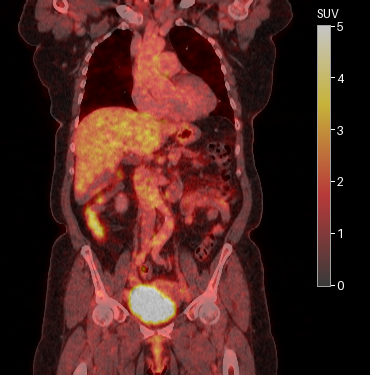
PET/CT with FDG, coronal view; fused image.
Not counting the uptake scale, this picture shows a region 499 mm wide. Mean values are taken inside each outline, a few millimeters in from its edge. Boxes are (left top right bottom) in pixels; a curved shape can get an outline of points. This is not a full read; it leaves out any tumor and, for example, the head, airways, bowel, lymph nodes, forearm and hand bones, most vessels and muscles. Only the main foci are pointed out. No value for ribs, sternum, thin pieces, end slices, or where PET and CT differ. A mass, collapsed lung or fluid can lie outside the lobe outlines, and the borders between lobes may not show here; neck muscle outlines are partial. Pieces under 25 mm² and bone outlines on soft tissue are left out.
The plane lies in the middle of the trunk.
| Structure | Location | Uptake |
|---|---|---|
| urinary bladder | (128 289 174 325) | peak above SUV 5, the top of the scale |
| gallbladder | (124 157 128 162) | - |
| right kidney | (115 193 127 211) | - |
| liver | (74 107 184 203) | SUVmean 2.5 |
| left lower lobe | (211 101 233 121) | - |
| right lower lobe | outline 117,103 120,105 128,105 131,103 134,110 128,106 100,106 99,108 88,111 80,119 81,109 84,109 85,107 95,107 96,105 116,105 | - |
| right middle lobe | (81 79 131 108) | SUVmean 0.5 |
| left upper lobe | (169 26 227 100) | SUVmean 0.6 |
| right upper lobe | (86 30 130 81) | SUVmean 0.6 |
| pancreas | (168 148 198 160) | SUVmean 1.7 |
| stomach | (176 124 200 145) | SUVmean 1.8 |
| left thyroid lobe | (154 9 157 14) | - |
| myocardium | outline 178,77 195,77 205,82 215,97 216,102 213,110 195,119 181,119 168,111 164,103 168,103 178,111 186,112 187,114 204,111 209,104 206,90 198,83 187,81 180,87 175,87 173,81 | SUVmean 1.2 |
| right atrium | (131 81 163 117) | SUVmean 1.6 |
| left ventricle | (164 82 208 113) | SUVmean 1.6 |
| right ventricle | (161 107 177 119) | - |
| aorta | (137 37 167 96) and outline 154,174 158,180 158,194 172,219 171,233 164,241 156,237 159,229 164,224 164,214 152,203 147,192 149,180 | SUVmean 2.1 |
| left common iliac artery | (151 240 165 263) | SUVmean 1.8 |
| left iliac artery | (185 287 189 291) | - |
| right iliac artery | outline 150,240 157,241 154,245 146,247 144,260 136,265 135,259 137,255 147,246 and (124 289 128 293) | - |
| left external iliac or femoral vein | (183 292 189 301) | - |
| right external iliac or femoral vein | (123 291 130 301) | - |
| inferior vena cava | (133 167 155 241) | SUVmean 2.1 |
| portal and splenic vein | (121 146 142 155) and (172 159 177 164) | - |
| pulmonary artery | (156 52 177 72) | SUVmean 1.9 |
| left gluteus medius | (227 253 246 308) | SUVmean 1.0 |
| right gluteus medius | (63 259 81 314) | SUVmean 0.8 |
| left gluteus minimus | (219 268 232 310) | SUVmean 0.9 |
| right gluteus minimus | (82 262 92 301) | SUVmean 0.8 |
| left iliopsoas | (180 249 221 295) and (213 332 222 346) | SUVmean 0.9 |
| right iliopsoas | (94 253 130 299) and (88 328 99 346) | SUVmean 0.9 |
| left ilium and acetabulum | outline 225,244 230,244 232,250 223,262 218,286 216,287 216,297 213,301 206,301 204,305 200,306 196,318 190,320 185,314 181,313 195,298 200,294 204,294 207,290 219,265 | SUVmean 1.4 |
| left pubic bone | (158 322 173 336) | SUVmean 1.4 |
| right ilium and acetabulum | outline 83,246 89,247 94,269 99,276 106,297 115,300 127,311 129,316 124,320 115,320 111,310 96,303 95,285 93,284 90,268 81,254 81,247 | SUVmean 1.4 |
| right pubic bone | (138 322 153 336) | - |
| left clavicle | (180 0 193 6) | - |
| right clavicle | (117 6 141 23) | SUVmean 0.7 |
| left femur | (198 302 219 323) and (222 347 238 374) | SUVmean 1.0 |
| right femur | (92 306 112 325) and (73 362 86 374) | SUVmean 1.0 |
| left humerus | (228 0 251 20) | SUVmean 1.3 |
| right humerus | (53 0 67 12) | SUVmean 1.6 |
| right ribs | (117 22 127 29) and (103 34 110 38) and (91 43 97 50) and (85 52 90 61) and (82 67 86 74) and (81 81 84 87) and (78 94 81 104) and (75 116 78 126) and (70 142 73 151) and (70 169 72 173) | - |
| left ribs | (176 19 186 25) and (194 28 201 35) and (208 37 213 44) and (215 49 221 57) and (220 66 226 74) and (225 82 228 89) and (229 99 235 108) and (235 120 238 128) and (236 146 238 155) | - |